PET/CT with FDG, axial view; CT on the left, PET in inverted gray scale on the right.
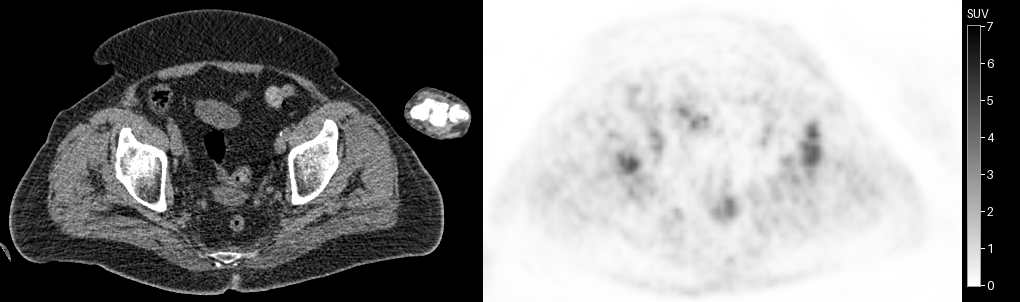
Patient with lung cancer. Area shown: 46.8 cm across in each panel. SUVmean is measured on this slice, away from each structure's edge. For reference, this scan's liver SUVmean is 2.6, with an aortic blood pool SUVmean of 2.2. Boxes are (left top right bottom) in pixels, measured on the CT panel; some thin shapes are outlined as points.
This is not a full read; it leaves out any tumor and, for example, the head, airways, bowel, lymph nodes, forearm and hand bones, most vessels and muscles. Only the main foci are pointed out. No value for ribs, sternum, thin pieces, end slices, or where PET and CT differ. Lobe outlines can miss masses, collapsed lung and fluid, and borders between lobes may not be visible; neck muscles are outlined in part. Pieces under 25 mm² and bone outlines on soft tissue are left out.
Pelvis.
Urinary bladder at (216 189 227 194). The left external iliac artery is at (281 125 289 135). Right external iliac artery at (167 122 180 137). Left external iliac vein: (275 133 287 152). Right external iliac vein: (170 136 183 155). Left gluteus maximus, outline 384,209 391,210 394,216 386,228 332,238 287,263 271,266 259,261 271,245 281,239 300,235 325,221, SUVmean 0.6. Right gluteus maximus outline 58,202 93,215 152,225 186,245 200,259 200,264 197,268 182,268 127,241 71,234 56,220 54,209: SUVmean 0.6. The left gluteus medius is at (325 128 392 214), SUVmean 0.9. Right gluteus medius (51 142 101 211): SUVmean 0.9. Left gluteus minimus, (324 122 358 197), SUVmean 0.9. Right gluteus minimus outline 98,136 103,139 106,160 129,198 110,191 91,166 90,145: SUVmean 0.8. Left iliopsoas (288 102 344 143): SUVmean 0.7. Right iliopsoas (108 110 166 147): SUVmean 0.8. Left ilium and acetabulum (288 119 338 203): SUVmean 1.9 away from the focus. Right ilium and acetabulum, (116 128 166 211), SUVmean 1.9. Sacrum at (210 252 244 266).
There is a focus of increased uptake in the left ilium (peak SUV 4.4 in this picture), at (327 132 332 136).